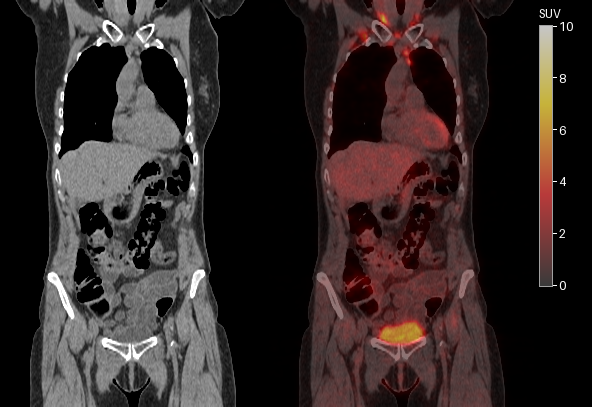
[18F]FDG PET/CT, coronal view; left: CT; right: fused PET/CT.
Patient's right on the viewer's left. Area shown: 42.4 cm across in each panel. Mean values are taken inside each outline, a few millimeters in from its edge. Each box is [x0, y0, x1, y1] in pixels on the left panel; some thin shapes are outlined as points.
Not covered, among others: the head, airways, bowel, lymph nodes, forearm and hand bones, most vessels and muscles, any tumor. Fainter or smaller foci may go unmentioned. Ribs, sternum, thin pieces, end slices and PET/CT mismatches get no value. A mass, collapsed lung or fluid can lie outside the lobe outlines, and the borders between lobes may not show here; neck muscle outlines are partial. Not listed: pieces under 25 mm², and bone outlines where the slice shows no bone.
The plane lies in the front part of the trunk.
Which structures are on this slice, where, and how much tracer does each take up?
Anatomy and uptake:
Urinary bladder: [111, 323, 151, 342]; peak SUV 6.7 in this picture
Gallbladder: [74, 197, 86, 207]; SUVmean 1.1, below the liver
Liver: [60, 141, 155, 203]; SUVmean 1.8
Left lower lobe: [183, 148, 190, 155]
Right lower lobe: [60, 146, 65, 153]
Right middle lobe: [62, 96, 116, 149]; SUVmean 0.2, well below the liver
Left upper lobe: [140, 47, 185, 132]; SUVmean 0.3, well below the liver
Right upper lobe: [64, 43, 125, 100]; SUVmean 0.3, well below the liver
Stomach: [104, 159, 162, 224]; SUVmean 1.1, below the liver
Left thyroid lobe: [132, 0, 141, 22]
Right thyroid lobe: [118, 0, 130, 23]
Myocardium: outline 156,111 171,116 179,131 178,142 168,149 167,147 161,147 151,138 145,125 148,114; SUVmean 1.9, similar to the liver
Right atrium: [111, 101, 124, 136]; SUVmean 0.9, below the liver
Left ventricle: [154, 118, 175, 145]; SUVmean 1.7, similar to the liver
Right ventricle: [123, 98, 160, 149]; SUVmean 1.2, below the liver
Aorta: [115, 62, 136, 102]; SUVmean 0.9, below the liver
Left external iliac or femoral artery: [168, 317, 173, 329]
Left femoral artery: [170, 339, 176, 346]
Right external iliac or femoral artery: [89, 317, 94, 325]
Left external iliac or femoral vein: [164, 323, 171, 346]
Right external iliac or femoral vein: [90, 323, 97, 338]
Pulmonary artery: [136, 84, 153, 98]; SUVmean 1.0, below the liver
Right gluteus medius: [46, 302, 51, 320]
Left gluteus minimus: [197, 285, 200, 292]
Right gluteus minimus: [52, 287, 63, 320]
Left iliopsoas: [176, 291, 190, 342]; SUVmean 1.3
Right iliopsoas: [70, 304, 88, 352]; SUVmean 1.1
Left pubic bone: [132, 336, 155, 359]; SUVmean 1.8
Left ilium: [191, 270, 204, 297]; SUVmean 1.0
Right pubic bone: [102, 338, 130, 359]; SUVmean 1.1
Right ilium: outline 49,272 54,272 59,279 72,311 72,318 60,299 56,285 49,280; SUVmean 0.9
Left clavicle: [136, 24, 153, 42]; SUVmean 0.7
Right clavicle: [103, 21, 121, 40]; SUVmean 0.8
Right ribs: [93, 38, 101, 46] and [76, 53, 80, 59] and [64, 75, 67, 82] and [60, 92, 63, 100] and [59, 109, 63, 117] and [59, 126, 63, 134] and [55, 144, 59, 153] and [56, 169, 59, 183]
Left ribs: [156, 39, 162, 48] and [173, 58, 177, 67] and [184, 79, 187, 87] and [186, 96, 190, 104] and [186, 116, 190, 125] and [186, 133, 191, 143] and [193, 152, 196, 164] and [191, 184, 193, 188]
There is a focus of increased uptake in the lower neck or upper chest, right of the midline, next to the right clavicle (peak SUV 6.9 in this picture), at [107, 11, 119, 25]. Focal uptake in the chest, right of the midline, next to a right rib, at [90, 30, 97, 40]: peak SUV 4.5 in this picture. A focus of increased uptake lies in the chest, left of the midline, next to the left upper lobe, at [133, 49, 141, 63]; peak SUV 4.2 in this picture. There is a focus of increased uptake in the chest, near the midline (peak SUV 3.7 in this picture), at [125, 32, 130, 37]. There is a focus of increased uptake in the lower neck or upper chest, left of the midline, next to the left clavicle (peak SUV 3.6 in this picture), at [140, 15, 149, 25]. There is a focus of increased uptake in the chest, near the midline, next to the right upper lobe and the right clavicle (peak SUV 2.9 in this picture), at [120, 41, 122, 44].